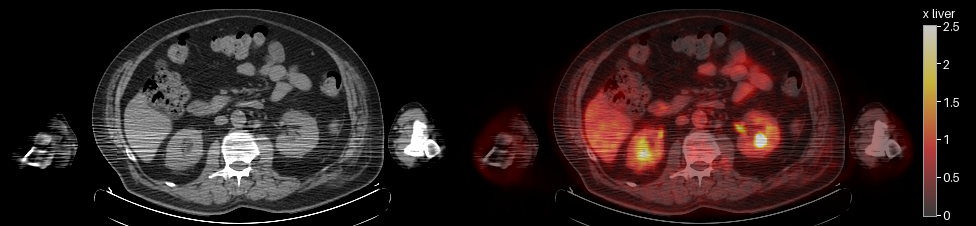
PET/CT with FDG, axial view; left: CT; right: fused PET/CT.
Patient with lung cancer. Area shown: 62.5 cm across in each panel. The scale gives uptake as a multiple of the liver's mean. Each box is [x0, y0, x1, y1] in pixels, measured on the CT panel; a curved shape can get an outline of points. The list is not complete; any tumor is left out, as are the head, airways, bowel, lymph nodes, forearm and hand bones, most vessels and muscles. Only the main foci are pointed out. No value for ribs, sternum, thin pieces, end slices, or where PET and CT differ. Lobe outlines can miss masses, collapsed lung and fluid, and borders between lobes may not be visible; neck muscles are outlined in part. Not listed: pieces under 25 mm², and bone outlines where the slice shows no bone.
The slice passes through the abdomen.
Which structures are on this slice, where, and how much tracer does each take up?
The left kidney is at [276, 110, 318, 155], mean uptake 1.4 times the liver's. Right kidney [165, 129, 202, 169]: mean uptake 1.4 times the liver's. Liver [124, 93, 171, 161]: mean uptake on this slice 1.0 times the whole liver's mean. The pancreas is at [212, 95, 228, 109], mean uptake 0.5 times the liver's. The spleen is at [331, 123, 336, 128]. Aorta, [230, 109, 246, 127], mean uptake 0.8 times the liver's. Inferior vena cava: [215, 116, 227, 125]. Left deep back muscles [242, 176, 294, 199]: mean uptake 0.3 times the liver's. Right deep back muscles [180, 179, 235, 202]: mean uptake 0.4 times the liver's. The left psoas is at [259, 140, 271, 166], mean uptake 0.5 times the liver's. Right psoas, [206, 143, 218, 170], mean uptake 0.3 times the liver's. Left humerus, [404, 120, 427, 156], mean uptake 0.3 times the liver's. Vertebra [209, 134, 257, 185]: mean uptake 0.7 times the liver's. Right ribs at [126, 149, 134, 160] and [166, 183, 174, 186].
On PET there is increased uptake at [294, 134, 305, 146], in or next to the left kidney (peak over 2.5 x liver, where the scale ends). Increased uptake in or close to the right kidney lies at [178, 149, 187, 157]; peak over 2.5 x liver, where the scale ends.